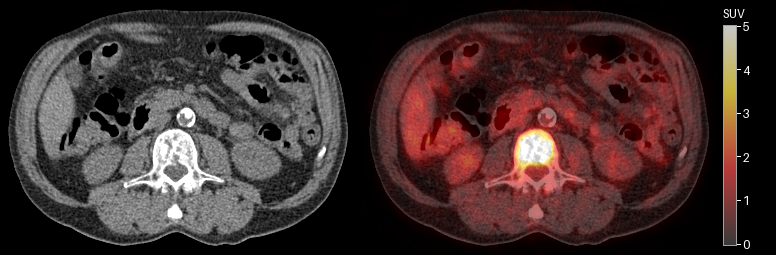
[18F]FDG PET/CT, axial slice; CT on the left, PET fused with CT on the right.
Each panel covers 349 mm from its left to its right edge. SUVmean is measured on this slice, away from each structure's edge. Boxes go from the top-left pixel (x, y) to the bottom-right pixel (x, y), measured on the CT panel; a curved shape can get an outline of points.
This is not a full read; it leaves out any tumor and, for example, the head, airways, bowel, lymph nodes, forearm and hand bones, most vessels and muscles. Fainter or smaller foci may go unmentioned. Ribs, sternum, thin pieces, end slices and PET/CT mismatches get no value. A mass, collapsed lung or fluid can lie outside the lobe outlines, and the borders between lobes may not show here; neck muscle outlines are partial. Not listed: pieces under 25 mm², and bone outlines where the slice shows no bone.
The slice passes through the abdomen.
Outlined structures:
Gallbladder: (67, 63) to (80, 85)
Left kidney: (232, 140) to (280, 178)
Right kidney: (83, 146) to (122, 182); SUVmean 1.6
Liver: (38, 69) to (74, 158) and (137, 36) to (159, 42); SUVmean 1.6
Pancreas: (155, 89) to (179, 105)
Aorta: (177, 108) to (194, 125); SUVmean 1.1
Inferior vena cava: (150, 113) to (169, 127)
Left deep back muscles: (184, 186) to (248, 230); SUVmean 0.6
Right deep back muscles: (101, 188) to (169, 230); SUVmean 0.7
Left psoas: (200, 136) to (229, 173); SUVmean 0.9
Right psoas: (121, 139) to (148, 173); SUVmean 0.7
Vertebrae (parts of two levels): outline (170, 130) (189, 135) (197, 154) (198, 169) (223, 181) (205, 180) (198, 189) (190, 181) (179, 184) (177, 189) (167, 181) (162, 181) (157, 189) (146, 183) (125, 187) (125, 182) (140, 178) (153, 169) (156, 138) and (184, 182) to (190, 190) and (168, 205) to (180, 218); SUVmean 1.5 outside the focus
Left rib: (318, 148) to (325, 156)
A focus of increased uptake lies in the spine, at (157, 133) to (190, 162); peak above SUV 5, the top of the scale.